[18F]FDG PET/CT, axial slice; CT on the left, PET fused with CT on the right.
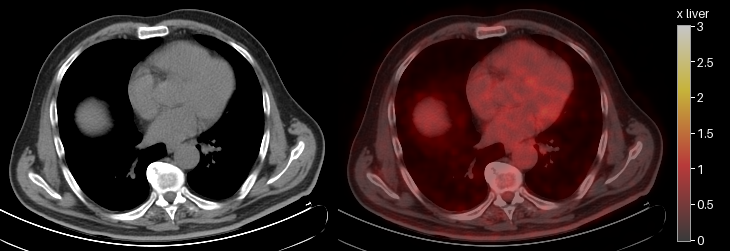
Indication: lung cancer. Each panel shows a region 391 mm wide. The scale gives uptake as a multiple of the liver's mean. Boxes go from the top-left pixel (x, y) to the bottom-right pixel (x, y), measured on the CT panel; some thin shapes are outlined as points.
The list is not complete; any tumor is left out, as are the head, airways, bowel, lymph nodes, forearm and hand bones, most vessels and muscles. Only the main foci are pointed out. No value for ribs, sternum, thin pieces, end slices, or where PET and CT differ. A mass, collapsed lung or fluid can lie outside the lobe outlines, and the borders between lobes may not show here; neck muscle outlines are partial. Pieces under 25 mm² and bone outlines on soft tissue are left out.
Lower chest and upper abdomen.
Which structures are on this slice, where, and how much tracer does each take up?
Liver: (80, 105) to (103, 129). Left lower lobe, (187, 131) to (261, 198), mean uptake 0.3 times the liver's. Right lower lobe (59, 121) to (166, 211): mean uptake 0.4 times the liver's. Right middle lobe, (57, 37) to (160, 124), mean uptake 0.3 times the liver's. Left upper lobe, outline (198, 35) (212, 37) (229, 45) (252, 68) (262, 96) (261, 136) (244, 130) (224, 134) (209, 131) (232, 115) (231, 108) (237, 101) (237, 76) (234, 66) (225, 55) (200, 42) (196, 38), mean uptake 0.3 times the liver's. Myocardium (186, 61) to (233, 118): mean uptake 0.9 times the liver's. The left atrium is at (149, 104) to (201, 142), mean uptake 0.8 times the liver's. Right atrium (127, 66) to (157, 118): mean uptake 0.7 times the liver's. Left ventricle at (182, 73) to (222, 111). Right ventricle, (155, 43) to (209, 80), mean uptake 0.7 times the liver's. Aorta, (173, 144) to (199, 168) and (157, 81) to (179, 103), mean uptake 0.8 times the liver's. Left deep back muscles (176, 207) to (208, 221): mean uptake 0.3 times the liver's. Right deep back muscles, (141, 210) to (168, 225), mean uptake 0.5 times the liver's. Left scapula at (268, 142) to (303, 182). Right scapula at outline (30, 173) (38, 175) (60, 197) (53, 196) (42, 186) (34, 182) (29, 176). Sternum: (138, 26) to (168, 38). The vertebrae (parts of two levels) are at (150, 164) to (182, 192) and (174, 193) to (184, 203) and (156, 196) to (166, 204) and (165, 206) to (176, 218). The right ribs are at (57, 53) to (76, 81) and (50, 102) to (57, 125) and (55, 138) to (64, 157) and (64, 169) to (84, 202) and outline (154, 193) (154, 201) (139, 216) (130, 219) (115, 218) (117, 215) (130, 213) (140, 208). Left ribs: (232, 43) to (252, 62) and (263, 93) to (269, 114) and (260, 133) to (268, 159) and (238, 174) to (255, 198) and outline (183, 188) (193, 196) (204, 201) (213, 202) (217, 204) (217, 206) (213, 208) (199, 206) (183, 193).